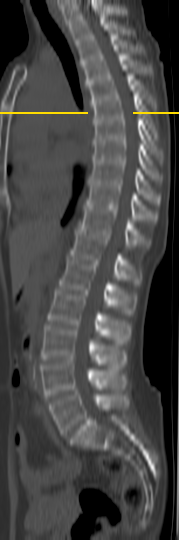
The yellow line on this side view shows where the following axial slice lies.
The line crosses the T6 vertebral body.
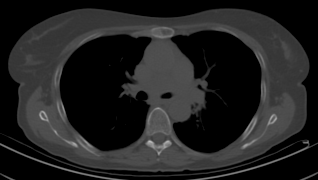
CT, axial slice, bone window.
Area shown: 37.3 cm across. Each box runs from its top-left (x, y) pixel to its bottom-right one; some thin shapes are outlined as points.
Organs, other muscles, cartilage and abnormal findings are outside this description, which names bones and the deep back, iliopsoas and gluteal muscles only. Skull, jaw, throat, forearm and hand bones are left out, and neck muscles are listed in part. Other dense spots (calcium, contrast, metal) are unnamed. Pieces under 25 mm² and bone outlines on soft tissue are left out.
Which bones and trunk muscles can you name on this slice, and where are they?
T6: (147, 107) to (170, 135) and (146, 142) to (170, 153). Left rib 3: (218, 28) to (235, 35). Left rib 4: (255, 52) to (264, 68). Left rib 5: (261, 83) to (265, 100). Left rib 6: (242, 116) to (256, 140). The left rib 7 is at (171, 136) to (178, 143). The right rib 3 is at (79, 34) to (97, 45). Right rib 4: (55, 67) to (61, 87). Right rib 5: (57, 101) to (65, 121). Right rib 6 at (77, 136) to (98, 155). Sternum at (149, 27) to (174, 38). The left scapula is at (242, 114) to (276, 147). Right scapula at (39, 111) to (77, 146). Left paraspinal muscles: (162, 147) to (186, 162). The right paraspinal muscles are at (131, 147) to (155, 161).